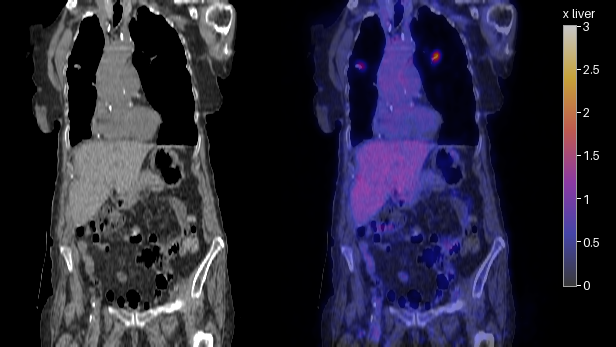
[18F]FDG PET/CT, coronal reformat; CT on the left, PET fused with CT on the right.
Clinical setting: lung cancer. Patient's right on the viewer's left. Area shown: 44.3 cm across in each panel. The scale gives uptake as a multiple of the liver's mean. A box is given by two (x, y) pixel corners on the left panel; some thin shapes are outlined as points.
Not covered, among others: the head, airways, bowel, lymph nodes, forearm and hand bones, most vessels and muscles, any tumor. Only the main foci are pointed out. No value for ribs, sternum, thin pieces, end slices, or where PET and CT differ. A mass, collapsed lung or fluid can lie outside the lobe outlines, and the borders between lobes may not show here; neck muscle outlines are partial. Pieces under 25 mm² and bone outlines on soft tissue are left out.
The plane lies in the front part of the trunk.
Outlined structures:
- Liver: (70, 141)-(153, 224); here 1.0 times the whole liver's mean
- Left lower lobe: (158, 84)-(196, 143); mean uptake 0.1 times the liver's
- Right middle lobe: (70, 97)-(94, 140); mean uptake 0.1 times the liver's
- Left upper lobe: (130, 6)-(190, 112); mean uptake 0.1 times the liver's
- Right upper lobe: (67, 16)-(103, 102); mean uptake 0.1 times the liver's
- Pancreas: outline (141, 172) (152, 172) (152, 177) (145, 177) (144, 178) (144, 180) (141, 180) (140, 181) (140, 183) (138, 183) (137, 184) (137, 187) (135, 188) (135, 190) (133, 190) (132, 191) (132, 193) (132, 188) (133, 187) (133, 184) (135, 183) (135, 181) (137, 181) (138, 180) (139, 175) (141, 174)
- Stomach: (147, 147)-(184, 190); mean uptake 0.4 times the liver's
- Left thyroid lobe: (123, 0)-(130, 18)
- Right thyroid lobe: (105, 0)-(112, 18)
- Myocardium: outline (135, 103) (141, 103) (142, 106) (152, 106) (153, 109) (157, 109) (161, 116) (162, 121) (154, 137) (134, 137) (134, 134) (130, 133) (128, 128) (125, 127) (125, 113) (126, 116) (129, 116) (132, 127) (136, 131) (140, 131) (141, 134) (151, 134) (154, 130) (157, 121) (154, 113) (149, 112) (148, 108) (133, 108)
- Right atrium: (91, 100)-(110, 133); mean uptake 0.7 times the liver's
- Left ventricle: (126, 106)-(156, 133); mean uptake 0.7 times the liver's
- Right ventricle: (105, 113)-(132, 140); mean uptake 0.7 times the liver's
- Aorta: (97, 38)-(132, 108); mean uptake 0.8 times the liver's
- Left external iliac or femoral artery: (174, 288)-(176, 293)
- Right external iliac or femoral artery: (90, 297)-(94, 321)
- Left external iliac or femoral vein: (170, 291)-(175, 299)
- Right femoral vein: (94, 300)-(99, 315)
- Pulmonary artery: (118, 66)-(139, 96); mean uptake 0.7 times the liver's
- Left gluteus medius: (215, 256)-(224, 302); mean uptake 0.2 times the liver's
- Left gluteus minimus: (206, 259)-(217, 305); mean uptake 0.3 times the liver's
- Left iliopsoas: (183, 306)-(201, 343) and outline (202, 256) (205, 256) (205, 262) (202, 262) (196, 269) (187, 299) (182, 299) (179, 296) (181, 281) (184, 281) (191, 274); mean uptake 0.3 times the liver's
- Right iliopsoas: (71, 272)-(83, 315); mean uptake 0.4 times the liver's
- Left ilium: outline (215, 238) (220, 238) (223, 246) (217, 250) (209, 263) (201, 293) (199, 296) (191, 296) (195, 275) (200, 266) (203, 265) (204, 259) (209, 255); mean uptake 0.5 times the liver's
- Left acetabulum and pubic bone: outline (176, 300) (180, 300) (181, 305) (179, 308) (173, 308) (172, 312) (158, 312) (153, 318) (149, 318) (142, 327) (140, 324) (136, 324) (136, 313) (139, 313) (140, 316) (148, 316) (156, 306) (167, 306) (168, 303) (175, 303)
- Right pubic bone: (108, 306)-(133, 324); mean uptake 0.6 times the liver's
- Right ilium: (60, 247)-(72, 271)
- Left clavicle: (175, 0)-(189, 2)
- Right clavicle: (67, 0)-(75, 8)
- Left femur: (194, 331)-(212, 346); mean uptake 0.2 times the liver's
- Left humerus: (205, 3)-(231, 33); mean uptake 0.2 times the liver's
- Left scapula: (191, 9)-(197, 18) and (212, 0)-(218, 5)
- Right ribs: (83, 13)-(91, 18) and (74, 31)-(77, 40) and (64, 84)-(67, 93) and (64, 109)-(68, 115) and (65, 125)-(69, 146)
- Left ribs: (149, 6)-(157, 15) and (167, 19)-(172, 27) and (180, 34)-(184, 43) and (185, 50)-(190, 58) and (187, 66)-(191, 74) and (194, 113)-(198, 121) and (195, 138)-(200, 152)
Focal uptake in the left lung field, in or next to the left upper lobe, at (152, 53)-(158, 62): peak uptake 2.2 times the liver's mean.